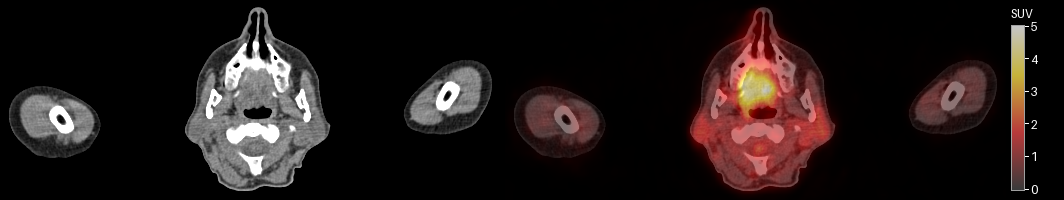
PET/CT with FDG, transverse slice; left: CT; right: fused PET/CT.
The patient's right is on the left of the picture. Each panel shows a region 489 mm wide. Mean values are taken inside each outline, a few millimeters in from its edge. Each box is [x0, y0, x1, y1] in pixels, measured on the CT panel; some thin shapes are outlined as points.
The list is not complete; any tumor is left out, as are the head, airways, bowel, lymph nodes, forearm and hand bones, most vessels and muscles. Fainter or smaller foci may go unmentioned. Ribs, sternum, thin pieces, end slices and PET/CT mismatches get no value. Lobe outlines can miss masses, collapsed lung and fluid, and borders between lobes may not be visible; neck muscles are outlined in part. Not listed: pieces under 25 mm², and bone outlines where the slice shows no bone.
Level of the upper cervical spine.
| Structure | Location | Uptake |
|---|---|---|
| left humerus | [436, 81, 459, 110] | SUVmean 0.4 |
| right humerus | [49, 106, 73, 133] | SUVmean 0.4 |
| cervical vertebrae (parts of two levels) | [234, 123, 265, 142] and [265, 124, 278, 142] and [226, 129, 236, 142] and [242, 155, 261, 174] | - |
Focal uptake at the level of the upper neck, near the midline, in front of the spine, at [232, 66, 270, 115]: peak SUV 4.9 in this picture.